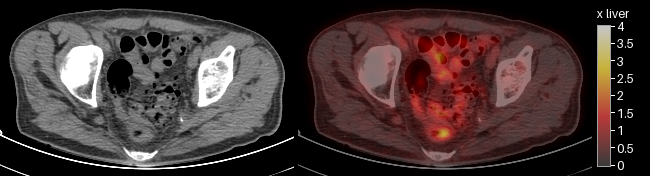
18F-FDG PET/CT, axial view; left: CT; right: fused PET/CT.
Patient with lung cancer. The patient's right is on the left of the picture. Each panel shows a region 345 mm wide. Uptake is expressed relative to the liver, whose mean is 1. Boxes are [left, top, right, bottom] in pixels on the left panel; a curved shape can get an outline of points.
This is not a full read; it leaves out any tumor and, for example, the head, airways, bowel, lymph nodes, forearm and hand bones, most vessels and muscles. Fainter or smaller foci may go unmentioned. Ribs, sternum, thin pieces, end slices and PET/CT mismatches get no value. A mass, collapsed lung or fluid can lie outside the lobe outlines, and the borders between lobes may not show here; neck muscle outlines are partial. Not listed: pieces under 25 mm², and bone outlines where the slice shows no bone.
The slice passes through the pelvis.
[{"structure": "left external iliac artery", "location": "[193, 47, 200, 55]"}, {"structure": "right external iliac or femoral artery", "location": "[93, 31, 101, 40]"}, {"structure": "left external iliac vein", "location": "[187, 54, 197, 67]"}, {"structure": "right external iliac or femoral vein", "location": "[99, 39, 109, 52]"}, {"structure": "left gluteus maximus", "location": "[169, 108, 264, 152]", "uptake": "about 0.3 x liver"}, {"structure": "right gluteus maximus", "location": "outline 32,92 39,92 56,100 86,126 110,137 118,149 111,151 84,144 43,127 30,103", "uptake": "about 0.3 x liver"}, {"structure": "left gluteus medius", "location": "[221, 54, 274, 111]", "uptake": "about 0.3 x liver"}, {"structure": "right gluteus medius", "location": "[15, 39, 45, 92]", "uptake": "about 0.3 x liver"}, {"structure": "left gluteus minimus", "location": "outline 246,50 254,53 251,72 241,87 230,98 222,101 235,77 241,54", "uptake": "about 0.3 x liver"}, {"structure": "right gluteus minimus", "location": "[40, 47, 64, 89]", "uptake": "about 0.4 x liver"}, {"structure": "left iliopsoas muscle", "location": "[200, 33, 245, 59]", "uptake": "about 0.3 x liver"}, {"structure": "right iliopsoas muscle", "location": "[60, 23, 94, 44]", "uptake": "about 0.4 x liver"}, {"structure": "left iliac bone", "location": "[198, 46, 234, 106]", "uptake": "about 0.6 x liver"}, {"structure": "right iliac bone and acetabulum", "location": "[61, 45, 102, 106]", "uptake": "about 0.4 x liver"}, {"structure": "coccyx or lowest sacrum", "location": "[126, 150, 155, 160]"}, {"structure": "right femur", "location": "[62, 61, 84, 79]"}]
Further areas of uptake in the abdomen or pelvis: [140, 129, 150, 137]; up to 2.8 x liver.